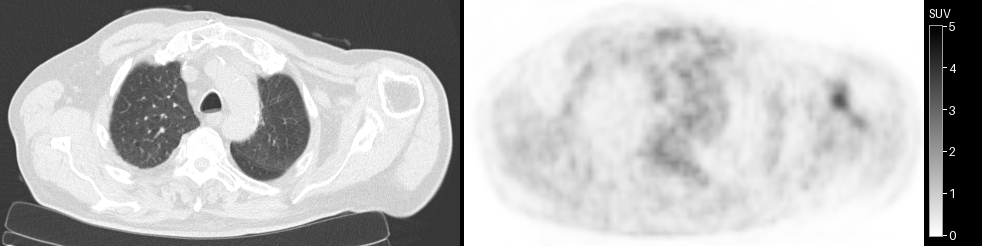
PET/CT with FDG, axial slice (lung window); left: CT; right: PET, darker meaning more uptake.
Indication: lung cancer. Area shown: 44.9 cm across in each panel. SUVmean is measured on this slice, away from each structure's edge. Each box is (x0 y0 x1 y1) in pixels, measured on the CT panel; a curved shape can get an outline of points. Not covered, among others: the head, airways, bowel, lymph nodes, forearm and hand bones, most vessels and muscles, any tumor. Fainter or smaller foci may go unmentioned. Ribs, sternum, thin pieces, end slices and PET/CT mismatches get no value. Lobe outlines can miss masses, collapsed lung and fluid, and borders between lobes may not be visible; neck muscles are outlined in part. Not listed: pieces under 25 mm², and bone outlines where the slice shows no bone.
The slice passes through the chest.
Lower lobe of the left lung at (233 155 280 180). The upper lobe of the left lung is at (230 73 309 174), mean SUV 0.4. The upper lobe of the right lung is at (110 61 200 168), mean SUV 0.5. The aorta is at (217 70 258 138), mean SUV 1.4. Left paraspinal muscles (204 181 236 208): mean SUV 0.6. Right paraspinal muscles, (159 178 193 208), mean SUV 0.7. The left humerus is at (378 69 423 118), mean SUV 0.4. Left scapula, outline 370,109 377,113 383,126 369,147 363,152 353,153 328,183 309,189 293,202 305,187 318,185 339,169 354,137 370,116, mean SUV 1.2. Right scapula, outline 56,137 69,138 74,167 88,176 106,198 118,203 136,202 138,209 128,205 94,208 99,201 97,191 87,179 73,170 63,150 52,147 51,140, mean SUV 1.1. The sternum is at (185 21 257 54). The vertebrae (parts of two levels) are at (190 129 223 151) and outline 190,139 197,147 216,156 216,164 235,181 236,189 228,189 215,177 205,178 199,183 186,174 173,175 174,170 188,160 and (194 198 200 209), mean SUV 1.3. The right ribs are at (154 49 172 63) and (110 59 130 95) and (97 125 107 146) and (177 148 184 161) and (107 167 130 183). Left ribs: (264 53 281 72) and (304 87 317 117) and (296 153 310 175) and outline 223,154 228,163 245,177 266,184 276,191 264,194 241,186 221,165 220,157.
Focal uptake in the left arm or shoulder, at (370 93 380 106): SUV up to 3.4 here.